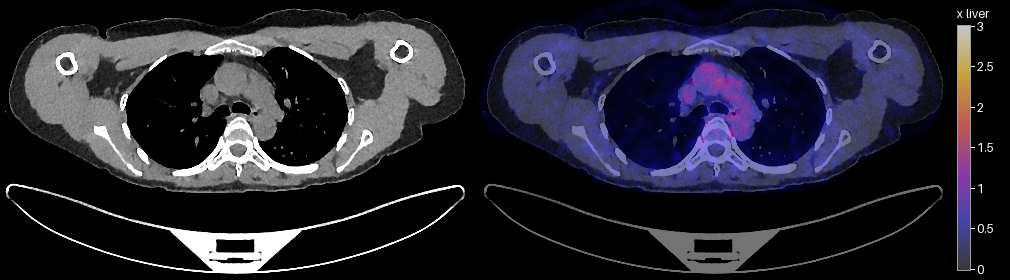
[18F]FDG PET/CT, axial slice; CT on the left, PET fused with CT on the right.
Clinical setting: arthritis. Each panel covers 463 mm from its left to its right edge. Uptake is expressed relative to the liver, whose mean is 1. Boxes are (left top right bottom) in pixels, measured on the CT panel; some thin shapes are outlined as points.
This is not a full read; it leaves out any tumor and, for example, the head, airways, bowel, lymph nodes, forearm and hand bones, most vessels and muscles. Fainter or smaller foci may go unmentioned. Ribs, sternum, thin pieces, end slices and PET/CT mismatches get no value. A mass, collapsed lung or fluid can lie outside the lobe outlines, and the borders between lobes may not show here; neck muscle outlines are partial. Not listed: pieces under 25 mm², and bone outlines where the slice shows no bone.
The slice passes through the chest.
| Structure | Location | Uptake |
|---|---|---|
| left lower lobe | (260 131 328 165) | mean uptake 0.3 times the liver's |
| right lower lobe | outline 224,122 216,144 202,161 179,169 166,166 189,148 204,142 | - |
| left upper lobe | (258 47 348 150) | mean uptake 0.2 times the liver's |
| right upper lobe | (126 52 223 166) | mean uptake 0.2 times the liver's |
| aorta | (214 62 247 95) and (254 116 276 140) | mean uptake 0.9 times the liver's |
| pulmonary artery | (245 74 279 118) | mean uptake 0.9 times the liver's |
| left deep back muscles | (243 163 272 181) | mean uptake 0.4 times the liver's |
| right deep back muscles | (205 163 235 181) | mean uptake 0.3 times the liver's |
| left humerus | (390 39 412 63) | mean uptake 0.3 times the liver's |
| right humerus | (56 52 78 74) | mean uptake 0.3 times the liver's |
| left scapula | (338 130 372 170) | - |
| right scapula | outline 100,125 107,130 108,138 119,151 119,154 135,170 141,171 141,175 137,175 129,169 128,165 115,152 107,140 95,135 94,127 99,127 | - |
| sternum | (206 39 257 54) | - |
| vertebrae (parts of two levels) | (225 117 252 133) and outline 227,140 250,140 252,149 269,167 262,169 249,159 244,162 227,159 215,169 208,169 and (236 165 241 175) | - |
| right ribs | (150 56 166 69) and (120 94 127 109) and (122 123 129 138) and outline 221,138 222,148 205,169 192,175 174,175 173,171 192,168 204,161 and (137 148 147 162) | - |
| left ribs | (290 45 312 59) and (337 77 347 93) and (348 108 353 124) and (337 134 346 149) and outline 255,138 264,153 276,163 287,167 306,167 316,163 318,167 306,173 283,172 270,166 256,152 253,147 | - |